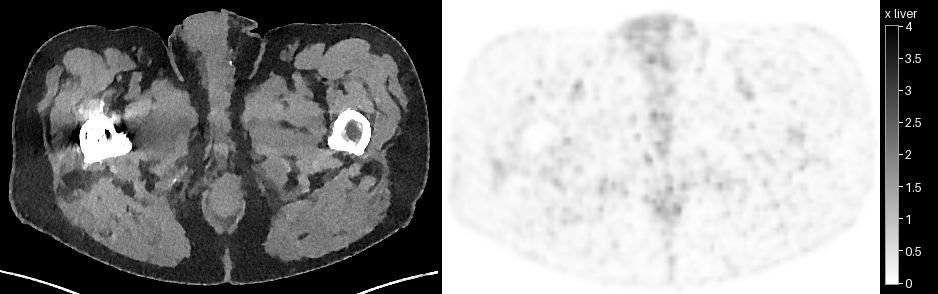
18F-FDG PET/CT, axial view; CT on the left, PET in inverted gray scale on the right.
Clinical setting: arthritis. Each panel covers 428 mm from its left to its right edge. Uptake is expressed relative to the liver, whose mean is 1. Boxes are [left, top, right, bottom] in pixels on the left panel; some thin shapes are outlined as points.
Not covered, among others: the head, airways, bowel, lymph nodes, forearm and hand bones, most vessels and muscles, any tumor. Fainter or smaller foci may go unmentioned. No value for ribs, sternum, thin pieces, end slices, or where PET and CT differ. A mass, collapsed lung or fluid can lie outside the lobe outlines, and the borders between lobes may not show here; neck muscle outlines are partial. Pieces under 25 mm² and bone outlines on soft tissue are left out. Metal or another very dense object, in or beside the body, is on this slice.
Level of the upper thighs, below the pelvic bones.
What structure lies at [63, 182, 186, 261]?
Right gluteus maximus, about 0.2 x liver.
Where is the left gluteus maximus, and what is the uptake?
At [272, 178, 382, 255]; about 0.2 x liver.
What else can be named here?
Right femur: [79, 111, 129, 162]; about 0.2 x liver
Left femur: [330, 108, 370, 154]; about 0.4 x liver